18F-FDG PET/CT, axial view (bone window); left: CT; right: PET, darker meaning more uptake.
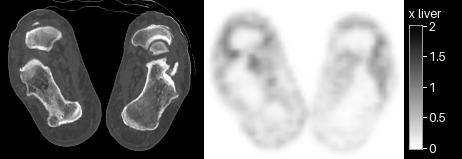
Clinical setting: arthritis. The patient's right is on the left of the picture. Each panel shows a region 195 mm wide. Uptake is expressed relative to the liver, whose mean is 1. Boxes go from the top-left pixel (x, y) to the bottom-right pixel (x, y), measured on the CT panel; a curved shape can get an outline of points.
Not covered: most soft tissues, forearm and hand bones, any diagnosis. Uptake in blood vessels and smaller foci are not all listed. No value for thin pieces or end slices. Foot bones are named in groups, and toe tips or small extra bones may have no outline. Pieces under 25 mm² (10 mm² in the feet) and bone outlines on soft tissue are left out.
The slice passes through the ankles or feet.
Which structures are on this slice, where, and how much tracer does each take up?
| Structure | Location | Uptake |
|---|---|---|
| left tarsal bones | (122, 23) to (181, 130) | mean uptake 0.2 times the liver's |
| right tarsal bones | (19, 19) to (81, 125) | mean uptake 0.2 times the liver's away from the focus |
A focus of increased uptake lies at the edge of the right tarsal bones, at (18, 35) to (33, 57); peak uptake 1.0 times the liver's mean. Focal uptake in the right ankle or foot, next to the right tarsal bones, at (46, 56) to (54, 67): peak uptake 1.0 times the liver's mean. Blood vessels and other physiologic uptake can look like this, as can disease.